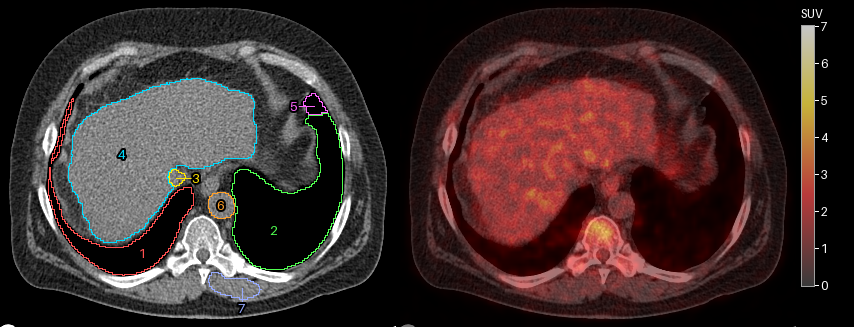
[18F]FDG PET/CT, axial view; CT on the left, PET fused with CT on the right.
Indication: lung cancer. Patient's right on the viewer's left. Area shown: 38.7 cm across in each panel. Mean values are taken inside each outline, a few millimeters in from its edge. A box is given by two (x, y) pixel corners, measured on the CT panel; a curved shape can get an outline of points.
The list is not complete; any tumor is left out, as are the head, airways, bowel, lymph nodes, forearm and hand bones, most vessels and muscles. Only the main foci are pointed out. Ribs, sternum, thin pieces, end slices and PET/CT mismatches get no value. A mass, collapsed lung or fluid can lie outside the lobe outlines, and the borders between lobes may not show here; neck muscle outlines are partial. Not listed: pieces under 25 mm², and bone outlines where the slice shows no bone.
Lower chest and upper abdomen.
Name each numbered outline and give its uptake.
1: lower lobe of the right lung, mean SUV 0.8
2: lower lobe of the left lung, mean SUV 0.5
3: IVC
4: liver, mean SUV 2.1
5: upper lobe of the left lung
6: aorta, mean SUV 1.3
7: left paraspinal muscles, mean SUV 0.9
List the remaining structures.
Right paraspinal muscles: (145, 270)-(199, 299); mean SUV 1.0
Vertebrae (parts of two levels): (171, 216)-(234, 275) and (199, 267)-(210, 282); mean SUV 2.9
Right ribs: (43, 126)-(56, 155) and (40, 187)-(54, 229) and (176, 244)-(182, 251) and outline (172, 255) (176, 257) (169, 268) (136, 285) (117, 286) (102, 277) (125, 278) (141, 275) (155, 267) (164, 267)
Left ribs: (339, 127)-(348, 160) and outline (348, 198) (347, 217) (338, 237) (325, 250) (324, 254) (317, 258) (331, 243) (332, 228) (343, 203) and outline (226, 244) (249, 266) (266, 272) (285, 273) (290, 277) (275, 282) (238, 271) (233, 261) (222, 251)